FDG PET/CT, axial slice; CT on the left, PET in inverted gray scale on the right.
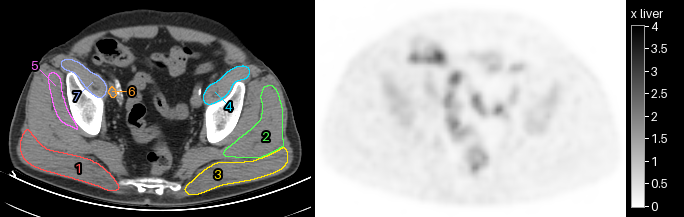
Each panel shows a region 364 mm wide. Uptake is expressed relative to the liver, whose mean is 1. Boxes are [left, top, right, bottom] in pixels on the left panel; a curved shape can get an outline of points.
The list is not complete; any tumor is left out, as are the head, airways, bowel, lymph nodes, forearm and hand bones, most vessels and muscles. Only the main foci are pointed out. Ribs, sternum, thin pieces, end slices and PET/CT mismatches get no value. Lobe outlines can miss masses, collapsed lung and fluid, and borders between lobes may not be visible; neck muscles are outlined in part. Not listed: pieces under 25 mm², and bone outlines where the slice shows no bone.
The slice passes through the pelvis.
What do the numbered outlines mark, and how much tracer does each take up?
1: right gluteus maximus, about 0.3 x liver
2: left gluteus medius, about 0.2 x liver
3: left gluteus maximus, about 0.2 x liver
4: left iliopsoas muscle, about 0.3 x liver
5: right gluteus minimus, about 0.3 x liver
6: right iliac vein
7: right iliopsoas muscle, about 0.4 x liver
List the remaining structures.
Left iliac artery: [193, 87, 201, 95]
Right iliac artery: [113, 80, 123, 100]
Left external iliac vein: [190, 94, 201, 107]
Right gluteus medius: [27, 77, 78, 149]; about 0.3 x liver
Left gluteus minimus: outline 254,84 262,87 255,118 244,133 233,138 232,134 247,103 249,89; about 0.2 x liver
Left iliac bone: [206, 82, 244, 142]; about 0.6 x liver
Right iliac bone: [66, 72, 102, 134]; about 0.8 x liver
Sacrum: [121, 179, 179, 194]
There is also increased uptake at [118, 52, 127, 61] (up to 2.7 x liver), outside the named organs.